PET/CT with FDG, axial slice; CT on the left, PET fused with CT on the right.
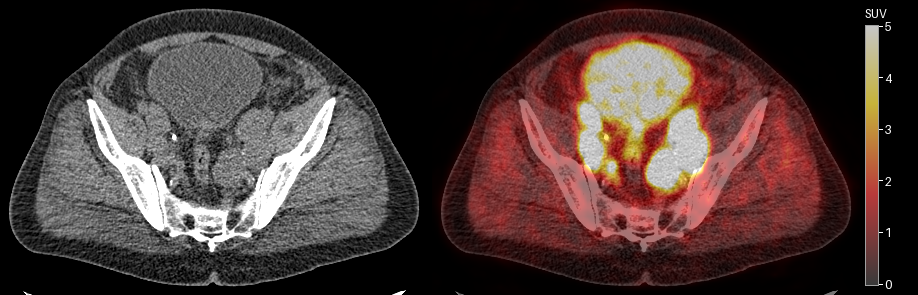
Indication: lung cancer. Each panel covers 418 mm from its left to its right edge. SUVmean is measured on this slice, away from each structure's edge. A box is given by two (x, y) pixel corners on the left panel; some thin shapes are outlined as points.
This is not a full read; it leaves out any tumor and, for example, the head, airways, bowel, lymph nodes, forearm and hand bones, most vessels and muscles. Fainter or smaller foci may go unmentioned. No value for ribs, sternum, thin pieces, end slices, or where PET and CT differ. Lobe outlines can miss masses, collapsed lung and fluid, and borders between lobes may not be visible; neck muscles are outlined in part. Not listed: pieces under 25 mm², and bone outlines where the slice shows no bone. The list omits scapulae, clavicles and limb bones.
Pelvic level.
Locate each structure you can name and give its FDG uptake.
[{"structure": "left iliac artery", "location": "(255, 106)-(274, 123)"}, {"structure": "right iliac artery", "location": "(138, 100)-(148, 113)"}, {"structure": "left iliac vein", "location": "(250, 120)-(268, 149)"}, {"structure": "right iliac vein", "location": "(146, 107)-(166, 153)"}, {"structure": "right deep back muscles", "location": "(179, 237)-(194, 243)"}, {"structure": "left gluteus maximus", "location": "(256, 186)-(385, 251)", "uptake": "SUVmean about 0.9"}, {"structure": "right gluteus maximus", "location": "(39, 186)-(163, 251)", "uptake": "SUVmean about 0.9"}, {"structure": "left gluteus medius", "location": "(298, 115)-(380, 202)", "uptake": "SUVmean about 1.3"}, {"structure": "right gluteus medius", "location": "(44, 114)-(131, 205)", "uptake": "SUVmean about 1.1"}, {"structure": "left gluteus minimus", "location": "outline (339, 106) (351, 109) (354, 117) (331, 151) (309, 166) (310, 158) (326, 137) (333, 110)", "uptake": "SUVmean about 1.1"}, {"structure": "right gluteus minimus", "location": "outline (78, 106) (86, 110) (98, 146) (117, 170) (115, 176) (95, 159) (85, 143) (75, 116)", "uptake": "SUVmean about 1.0"}, {"structure": "left iliopsoas", "location": "(267, 89)-(328, 151)", "uptake": "SUVmean about 0.7"}, {"structure": "right iliopsoas", "location": "(95, 94)-(146, 154)", "uptake": "SUVmean about 0.9"}, {"structure": "left hip bone", "location": "outline (333, 97) (335, 104) (321, 147) (299, 169) (270, 221) (259, 228) (260, 189) (266, 171) (277, 157) (299, 144) (320, 109)", "uptake": "SUVmean about 1.3"}, {"structure": "right hip bone", "location": "outline (88, 99) (100, 109) (116, 142) (128, 154) (149, 166) (161, 214) (161, 228) (154, 228) (145, 219) (121, 171) (99, 147)", "uptake": "SUVmean about 1.1"}, {"structure": "sacrum", "location": "outline (156, 169) (169, 193) (180, 202) (196, 209) (227, 212) (226, 227) (230, 231) (242, 221) (243, 211) (239, 208) (253, 196) (259, 180) (256, 227) (250, 229) (250, 236) (236, 234) (216, 242) (212, 251) (207, 241) (197, 241) (190, 234) (171, 236) (170, 229) (164, 225) (164, 212) (154, 176)", "uptake": "SUVmean about 1.0"}]
Further areas of uptake in the abdomen or pelvis: (147, 43)-(256, 170), (215, 107)-(275, 189) and (174, 161)-(184, 173); brightest of these: peak over SUV 5, where the scale ends.